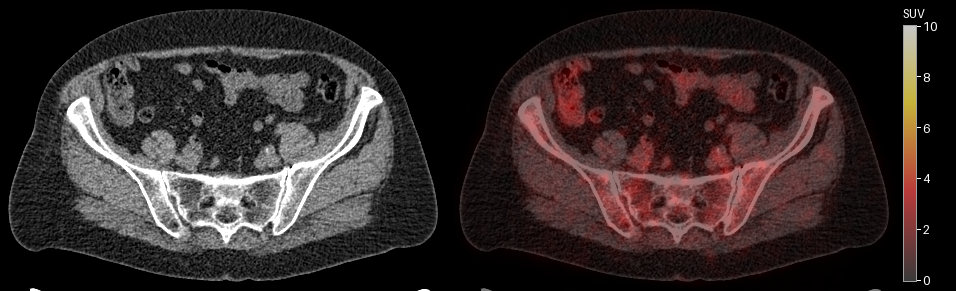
FDG PET/CT, axial slice; left: CT; right: fused PET/CT.
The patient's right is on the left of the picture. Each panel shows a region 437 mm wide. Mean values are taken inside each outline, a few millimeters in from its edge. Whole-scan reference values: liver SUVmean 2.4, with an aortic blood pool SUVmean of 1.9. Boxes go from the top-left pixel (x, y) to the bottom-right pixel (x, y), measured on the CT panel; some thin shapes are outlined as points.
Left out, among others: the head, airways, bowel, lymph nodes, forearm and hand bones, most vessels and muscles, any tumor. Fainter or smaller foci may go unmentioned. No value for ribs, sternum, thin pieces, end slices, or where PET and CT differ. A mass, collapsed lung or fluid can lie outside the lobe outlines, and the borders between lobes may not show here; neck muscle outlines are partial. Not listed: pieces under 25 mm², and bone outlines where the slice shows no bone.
Pelvis.
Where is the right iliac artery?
At (182, 146) to (193, 155).
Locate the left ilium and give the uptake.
Outline (362, 87) (378, 92) (381, 102) (368, 110) (356, 143) (332, 160) (314, 179) (294, 222) (281, 234) (274, 234) (275, 216) (286, 191) (285, 170) (302, 161) (321, 158) (342, 142) (359, 111); SUVmean 2.0.
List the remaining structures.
Right ilium: outline (83, 95) (88, 96) (97, 131) (117, 155) (135, 166) (164, 172) (162, 182) (177, 219) (184, 227) (184, 234) (175, 237) (158, 225) (137, 181) (119, 163) (92, 148) (71, 122) (69, 106); SUVmean 1.8
Left iliopsoas: (278, 99) to (358, 160); SUVmean 1.0
Sacrum: (163, 172) to (285, 242); SUVmean 1.8
Left deep back muscles: (234, 230) to (261, 249); SUVmean 1.1
Right iliopsoas: (101, 129) to (174, 166); SUVmean 1.0
Left gluteus medius: outline (382, 115) (390, 123) (391, 146) (387, 168) (381, 177) (321, 208) (306, 211) (306, 203) (315, 186) (334, 167) (365, 146) (375, 121); SUVmean 0.9
Left gluteus maximus: (280, 195) to (370, 246); SUVmean 0.8
Right gluteus medius: (61, 138) to (147, 214); SUVmean 0.8
Right iliac vein: (175, 155) to (196, 165)
Left iliac vein: (263, 153) to (279, 166)
Left iliac artery: (275, 123) to (285, 134)
Right deep back muscles: (191, 229) to (221, 248); SUVmean 1.1
Right gluteus maximus: outline (80, 196) (96, 199) (117, 212) (134, 216) (159, 230) (173, 245) (155, 245) (89, 219) (75, 208) (75, 199); SUVmean 0.8